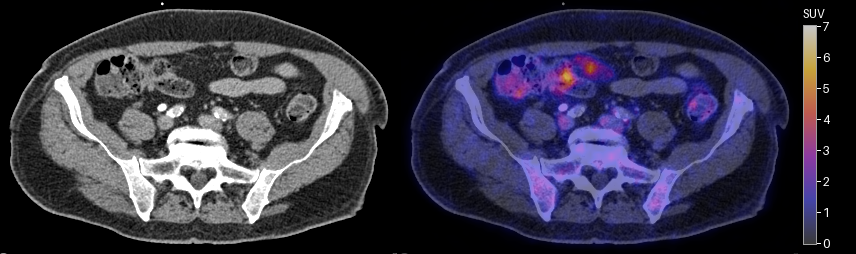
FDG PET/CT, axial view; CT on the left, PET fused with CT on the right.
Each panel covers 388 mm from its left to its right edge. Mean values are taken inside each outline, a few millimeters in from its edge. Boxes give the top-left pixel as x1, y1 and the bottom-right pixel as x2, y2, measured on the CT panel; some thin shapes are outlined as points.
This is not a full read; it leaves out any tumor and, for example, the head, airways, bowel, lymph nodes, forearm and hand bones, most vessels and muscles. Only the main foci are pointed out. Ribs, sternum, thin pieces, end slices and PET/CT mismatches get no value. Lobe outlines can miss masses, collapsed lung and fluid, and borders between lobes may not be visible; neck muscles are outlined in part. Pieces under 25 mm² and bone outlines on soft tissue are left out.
Pelvis.
[{"structure": "left iliac artery", "location": "x1=214 y1=107 x2=233 y2=120"}, {"structure": "right iliac artery", "location": "x1=166 y1=104 x2=183 y2=117"}, {"structure": "left iliac vein", "location": "x1=200 y1=115 x2=223 y2=132", "uptake": "SUVmean 1.5"}, {"structure": "right iliac vein", "location": "x1=157 y1=116 x2=173 y2=129"}, {"structure": "left deep back muscles", "location": "x1=203 y1=193 x2=240 y2=223", "uptake": "SUVmean 0.7"}, {"structure": "right deep back muscles", "location": "x1=155 y1=192 x2=189 y2=220", "uptake": "SUVmean 0.6"}, {"structure": "left gluteus maximus", "location": "x1=269 y1=204 x2=286 y2=212"}, {"structure": "right gluteus maximus", "location": "x1=75 y1=178 x2=129 y2=214", "uptake": "SUVmean 0.4"}, {"structure": "left gluteus medius", "location": "outline 344,121 350,121 351,140 339,165 288,197 272,198 272,189 278,179 308,161", "uptake": "SUVmean 0.6"}, {"structure": "right gluteus medius", "location": "outline 47,106 57,110 69,132 99,150 122,173 125,189 112,188 103,181 61,165 47,154 40,137 41,112", "uptake": "SUVmean 0.8"}, {"structure": "right gluteus minimus", "location": "x1=57 y1=99 x2=76 y2=131"}, {"structure": "left iliacus", "location": "outline 324,109 326,118 322,132 305,151 277,165 266,165 264,161 272,150 283,142 302,139", "uptake": "SUVmean 0.7"}, {"structure": "left psoas", "location": "x1=237 y1=112 x2=273 y2=146", "uptake": "SUVmean 0.6"}, {"structure": "right iliacus", "location": "outline 81,99 101,122 134,150 133,154 120,154 87,128 81,114", "uptake": "SUVmean 0.6"}, {"structure": "right psoas", "location": "x1=120 y1=109 x2=153 y2=140", "uptake": "SUVmean 0.8"}, {"structure": "left ilium", "location": "outline 334,90 350,99 350,109 342,113 336,129 308,157 274,178 266,193 268,202 256,220 250,223 243,204 261,170 280,169 311,149 326,125", "uptake": "SUVmean 1.7"}, {"structure": "right ilium", "location": "outline 63,76 79,102 86,128 121,158 134,156 140,174 154,187 153,208 148,220 143,220 138,214 120,164 110,157 99,141 87,137 73,125 66,99 55,88 55,81", "uptake": "SUVmean 1.7"}, {"structure": "sacrum", "location": "x1=140 y1=142 x2=259 y2=206", "uptake": "SUVmean 1.6"}, {"structure": "vertebra", "location": "x1=169 y1=127 x2=217 y2=140"}]
There is increased uptake outside the named organs at x1=161 y1=70 x2=170 y2=83 and x1=187 y1=64 x2=192 y2=72 (highest among them: peak SUV 5.7 in this picture).